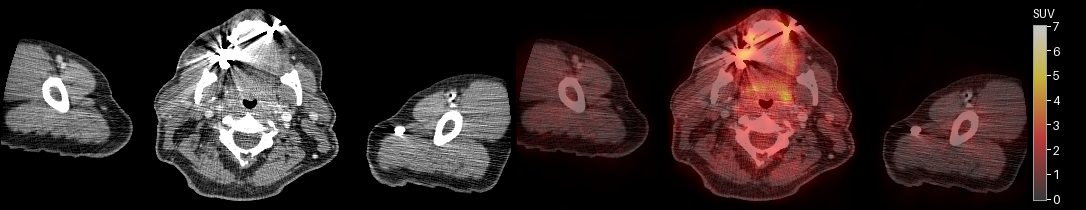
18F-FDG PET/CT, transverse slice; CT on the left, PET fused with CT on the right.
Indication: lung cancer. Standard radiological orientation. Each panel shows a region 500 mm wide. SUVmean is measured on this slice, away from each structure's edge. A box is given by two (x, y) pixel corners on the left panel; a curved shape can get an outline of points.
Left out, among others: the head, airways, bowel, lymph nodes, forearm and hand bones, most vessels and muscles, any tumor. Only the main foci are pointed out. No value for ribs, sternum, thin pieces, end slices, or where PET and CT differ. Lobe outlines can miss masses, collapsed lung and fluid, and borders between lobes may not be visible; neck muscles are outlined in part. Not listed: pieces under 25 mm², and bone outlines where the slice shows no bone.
Level of the upper cervical spine.
Anatomy and uptake:
Left humerus: (434, 108)-(462, 145); SUVmean 1.1
Right humerus: (42, 76)-(68, 112); SUVmean 1.0
Cervical vertebra: (219, 114)-(275, 165); SUVmean 2.1
A focus of increased uptake lies at the level of the upper neck, left of the midline, in front of the spine, at (261, 84)-(275, 103); peak SUV 4.5 in this picture. A focus of increased uptake lies at the level of the upper neck, over 4 cm in front of the spine, at (220, 45)-(238, 65); peak SUV 4.2 in this picture. A focus of increased uptake lies at the level of the upper neck, over 4 cm in front of the spine, near the midline, at (231, 33)-(248, 43); peak SUV 3.8 in this picture. There is a focus of increased uptake at the level of the upper neck, near the midline, in front of the spine (peak SUV 3.6 in this picture), at (231, 84)-(249, 92). There is a focus of increased uptake at the level of the upper neck, over 4 cm in front of the spine (peak SUV 3.5 in this picture), at (264, 23)-(274, 42).